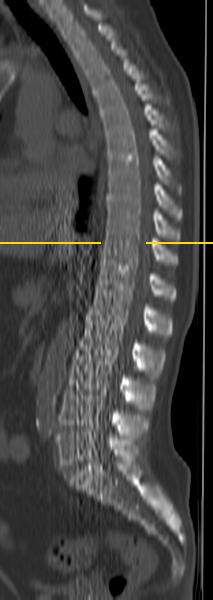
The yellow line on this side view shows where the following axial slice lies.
The line crosses the T11 vertebral body.
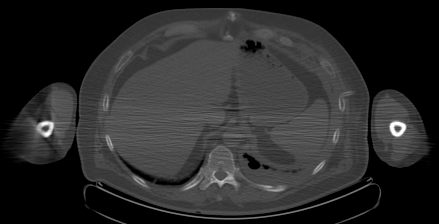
CT, axial slice, bone window.
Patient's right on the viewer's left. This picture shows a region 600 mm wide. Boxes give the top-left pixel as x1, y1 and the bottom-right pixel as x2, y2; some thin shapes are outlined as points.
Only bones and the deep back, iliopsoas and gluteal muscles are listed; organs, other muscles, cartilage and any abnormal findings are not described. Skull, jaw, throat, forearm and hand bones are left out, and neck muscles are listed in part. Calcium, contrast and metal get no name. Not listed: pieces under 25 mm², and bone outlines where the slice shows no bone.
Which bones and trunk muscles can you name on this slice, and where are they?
Structures:
T11 vertebra: x1=199 y1=146 x2=239 y2=189
Left 7th rib: x1=323 y1=63 x2=334 y2=74
Left 8th rib: x1=339 y1=96 x2=344 y2=111
Left 9th rib: x1=333 y1=129 x2=339 y2=143
Left 10th rib: x1=312 y1=160 x2=325 y2=173
Left 11th rib: x1=256 y1=185 x2=286 y2=191
Right 7th rib: x1=115 y1=56 x2=128 y2=71
Right 8th rib: x1=103 y1=94 x2=107 y2=110
Right 9th rib: x1=105 y1=135 x2=112 y2=150
Right 10th rib: x1=132 y1=175 x2=148 y2=187
Right 11th rib: outline 202,169 204,170 204,175 196,184 184,190 180,189 193,180
Left humerus: x1=389 y1=120 x2=405 y2=137
Right humerus: x1=34 y1=120 x2=55 y2=137
Left deep back muscles: x1=223 y1=187 x2=262 y2=203
Right deep back muscles: x1=180 y1=187 x2=215 y2=201